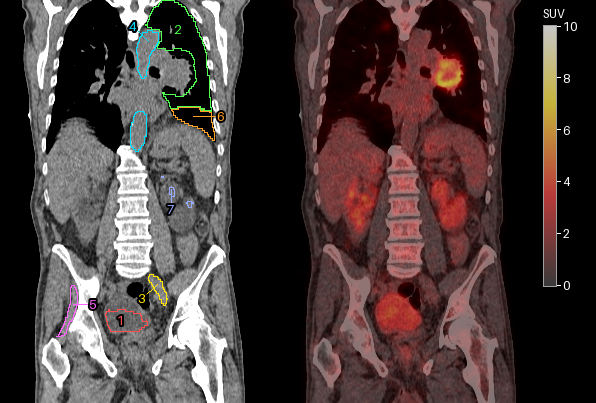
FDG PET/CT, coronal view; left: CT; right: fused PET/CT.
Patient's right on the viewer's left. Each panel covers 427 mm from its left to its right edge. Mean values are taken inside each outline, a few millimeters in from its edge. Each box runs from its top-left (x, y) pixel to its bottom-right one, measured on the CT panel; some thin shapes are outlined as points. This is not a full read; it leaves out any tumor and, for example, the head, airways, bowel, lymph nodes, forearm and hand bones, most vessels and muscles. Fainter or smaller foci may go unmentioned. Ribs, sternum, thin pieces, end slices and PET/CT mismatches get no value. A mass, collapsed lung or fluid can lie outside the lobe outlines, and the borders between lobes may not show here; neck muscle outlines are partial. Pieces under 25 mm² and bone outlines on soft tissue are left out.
The plane lies in the middle of the trunk.
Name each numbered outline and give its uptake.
1: urinary bladder, peak SUV 4.4 in this picture
2: left upper lobe, SUVmean 0.6, well below the liver
3: left iliac vein, SUVmean 1.2, below the liver
4: aorta, SUVmean 1.6, similar to the liver
5: right gluteus minimus
6: left lower lobe, SUVmean 0.6, well below the liver
7: left kidney
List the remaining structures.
Left adrenal gland: (151, 161) to (158, 170)
Right adrenal gland: (109, 165) to (111, 168)
Right kidney: (71, 182) to (97, 239) and (93, 171) to (109, 181); SUVmean 3.0, above the liver
Liver: (46, 137) to (113, 224); SUVmean 1.7
Right lower lobe: outline (92, 73) (96, 80) (91, 82) (90, 89) (93, 92) (101, 92) (102, 96) (106, 94) (107, 102) (114, 105) (118, 111) (122, 132) (115, 151) (101, 143) (103, 129) (96, 119) (79, 113) (71, 113) (65, 117) (60, 117) (56, 122) (53, 127) (52, 145) (46, 153) (46, 137) (49, 134) (55, 99) (66, 96) (81, 83) (82, 79) and outline (124, 52) (121, 61) (116, 65) (112, 66) (110, 70) (107, 70) (106, 64) (108, 62) (111, 62) (116, 56) (123, 54); SUVmean 0.6, well below the liver
Right middle lobe: (54, 81) to (80, 98)
Right upper lobe: (56, 0) to (125, 85); SUVmean 0.5, well below the liver
Pancreas: (170, 167) to (183, 173)
Spleen: (154, 126) to (214, 198); SUVmean 1.6, similar to the liver
Stomach: (152, 148) to (177, 158)
Left atrium: (118, 90) to (144, 106)
Portal and splenic vein: (167, 163) to (176, 168)
Left gluteus medius: (212, 264) to (229, 329); SUVmean 0.6
Right gluteus medius: (44, 255) to (66, 340); SUVmean 0.7
Left gluteus minimus: (199, 279) to (219, 329); SUVmean 0.6
Left psoas: (147, 182) to (173, 271); SUVmean 0.7
Left iliopsoas: (170, 259) to (204, 293); SUVmean 0.8
Right psoas: (96, 182) to (116, 265); SUVmean 0.7
Right iliopsoas: (70, 255) to (94, 276); SUVmean 0.7
Left ilium and acetabulum: outline (211, 246) (220, 247) (224, 256) (222, 261) (214, 265) (204, 277) (204, 280) (201, 281) (197, 305) (203, 315) (202, 321) (184, 321) (174, 330) (182, 346) (175, 346) (174, 344) (173, 346) (168, 346) (169, 328) (177, 306) (178, 296) (202, 271); SUVmean 1.2
Left inferior pubic (ischiopubic) ramus and ischium: (152, 360) to (161, 374); SUVmean 1.4
Right ilium, acetabulum and ischium: outline (54, 244) (61, 244) (66, 249) (70, 261) (80, 277) (83, 279) (94, 277) (97, 281) (97, 290) (91, 306) (92, 318) (99, 330) (103, 353) (116, 369) (114, 376) (109, 376) (103, 364) (83, 348) (81, 336) (70, 327) (78, 308) (79, 291) (68, 266) (52, 250); SUVmean 1.2
Sacrum: (116, 264) to (147, 276); SUVmean 1.7
Left femur: (177, 319) to (226, 402); SUVmean 1.0
Right femur: (42, 339) to (69, 387) and (71, 330) to (83, 342); SUVmean 0.8
Left scapula: outline (203, 0) (217, 0) (218, 2) (218, 21) (226, 34) (225, 83) (222, 60) (216, 42) (213, 13) (202, 5); SUVmean 1.0
Right scapula: outline (42, 0) (50, 0) (53, 6) (59, 6) (60, 8) (50, 19) (47, 55) (42, 73) (42, 87) (40, 87) (37, 78) (37, 62) (40, 52) (45, 48) (49, 23) (48, 11); SUVmean 0.8
Vertebrae (parts of 9 levels): (138, 0) to (143, 1) and (117, 0) to (147, 21) and (125, 21) to (143, 36) and (129, 37) to (136, 38) and (116, 152) to (144, 170) and (117, 174) to (147, 192) and (116, 197) to (147, 215) and (115, 217) to (150, 239) and (114, 242) to (152, 263); SUVmean 2.1
Right ribs: (106, 0) to (119, 6) and (65, 9) to (76, 23) and (56, 37) to (62, 50) and (53, 60) to (58, 70) and (51, 77) to (56, 87) and (49, 94) to (53, 106) and (46, 116) to (50, 126) and (42, 139) to (45, 151) and (43, 163) to (45, 173) and (44, 189) to (48, 203)
Left ribs: (149, 0) to (159, 5) and (191, 9) to (201, 23) and (203, 37) to (209, 50) and (207, 62) to (211, 70) and (210, 81) to (214, 93) and (212, 101) to (217, 111) and (213, 118) to (219, 134) and (218, 144) to (223, 155) and (217, 167) to (220, 175) and (214, 191) to (218, 201)
Increased uptake in or close to the urinary bladder lies at (113, 306) to (125, 318) and (134, 313) to (140, 318); brightest of these: peak SUV 4.4 in this picture. Increased uptake in or close to the right kidney lies at (78, 191) to (82, 196), (81, 208) to (90, 224) and (90, 195) to (99, 203); highest among them: peak SUV 4.9 in this picture.
An area of increased uptake lies in the left lung field, in or next to the left upper lobe, covering (159, 54) to (191, 91); peak SUV 7.3 in this picture.
There is also increased uptake at (172, 217) to (174, 220) and (126, 298) to (129, 299) (brightest of these: peak SUV 4.3 in this picture).